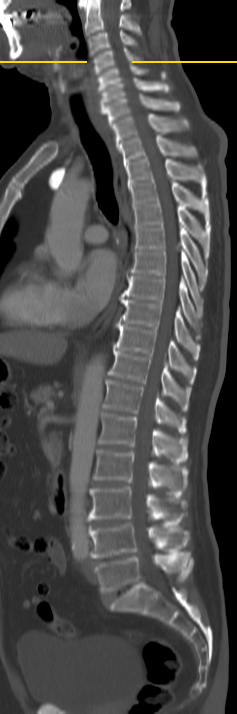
Sagittal CT along the spine; the yellow line, broken over the vertebra, marks the level of the next picture.
The slice is at C4.
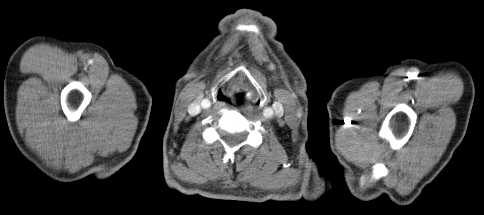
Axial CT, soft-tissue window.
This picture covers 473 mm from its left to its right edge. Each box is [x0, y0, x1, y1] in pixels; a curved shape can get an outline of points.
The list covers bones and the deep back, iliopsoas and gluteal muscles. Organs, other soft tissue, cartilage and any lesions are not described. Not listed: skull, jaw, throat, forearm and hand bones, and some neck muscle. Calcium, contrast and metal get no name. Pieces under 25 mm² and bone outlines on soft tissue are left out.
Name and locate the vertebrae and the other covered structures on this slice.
| Structure | Location |
|---|---|
| C4 vertebra | outline 232,110 249,123 259,121 262,129 256,130 260,135 259,143 243,143 234,150 233,160 229,157 224,162 224,155 228,152 224,147 239,146 255,129 253,123 240,131 224,129 220,118 and [201, 117, 211, 123] |
| part of C5 | [203, 129, 217, 142] |
| left humerus | [380, 103, 416, 148] |
| right humerus | [61, 81, 90, 120] |
| left scapula | [373, 164, 386, 176] |